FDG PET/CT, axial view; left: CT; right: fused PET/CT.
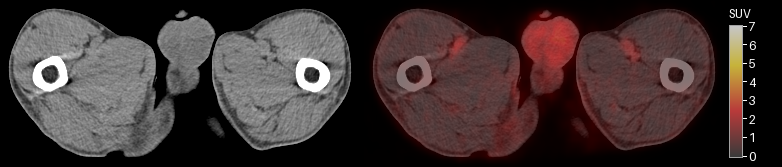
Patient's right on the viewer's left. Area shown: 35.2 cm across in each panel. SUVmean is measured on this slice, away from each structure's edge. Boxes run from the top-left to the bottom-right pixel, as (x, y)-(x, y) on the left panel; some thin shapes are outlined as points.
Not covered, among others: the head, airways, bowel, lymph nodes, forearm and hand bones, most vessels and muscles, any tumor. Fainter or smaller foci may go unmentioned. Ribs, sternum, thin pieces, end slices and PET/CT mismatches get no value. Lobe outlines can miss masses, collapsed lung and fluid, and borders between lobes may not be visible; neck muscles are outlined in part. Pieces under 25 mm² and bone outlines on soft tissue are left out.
Upper thighs.
[{"structure": "left gluteus maximus", "location": "(271, 101)-(323, 131)", "uptake": "SUVmean about 0.5"}, {"structure": "right gluteus maximus", "location": "(43, 99)-(122, 144)", "uptake": "SUVmean about 0.5"}, {"structure": "left femur", "location": "(296, 58)-(329, 91)", "uptake": "SUVmean about 0.5"}, {"structure": "right femur", "location": "(32, 56)-(67, 91)", "uptake": "SUVmean about 0.5"}]